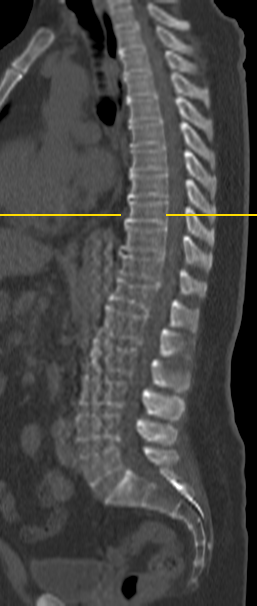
Sagittal CT along the spine; the yellow line, broken over the vertebra, marks the level of the next picture.
The line runs through the body of T9.
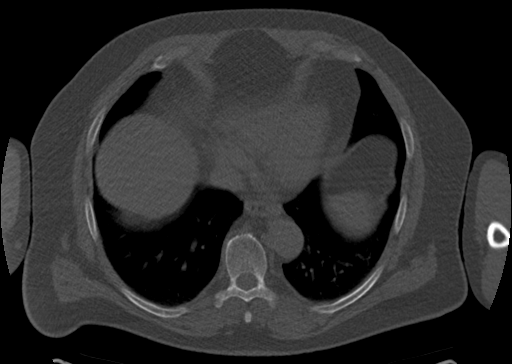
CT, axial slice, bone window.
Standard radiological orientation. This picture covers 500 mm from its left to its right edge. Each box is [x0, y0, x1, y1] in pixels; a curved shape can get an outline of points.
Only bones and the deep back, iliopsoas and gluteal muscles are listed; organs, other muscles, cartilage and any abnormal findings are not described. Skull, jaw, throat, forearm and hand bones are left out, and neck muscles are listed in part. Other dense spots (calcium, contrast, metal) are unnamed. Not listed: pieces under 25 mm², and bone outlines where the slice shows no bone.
Labeled structures:
- Part of T8: [244, 311, 250, 321]
- T9 vertebra: [215, 234, 277, 307]
- Left 7th rib: [401, 121, 413, 158]
- Left 8th rib: [395, 196, 405, 233]
- Left 9th rib: outline 380,267 376,280 356,300 333,312 311,309 317,305 333,304 350,295
- Right 7th rib: [86, 111, 102, 150]
- Right 8th rib: [86, 199, 97, 241]
- Right 9th rib: outline 121,288 157,307 183,307 188,310 176,317 161,317 138,306
- Left humerus: [486, 221, 509, 249]
- Left deep back muscles: [254, 302, 307, 334]
- Right deep back muscles: [188, 299, 242, 330]